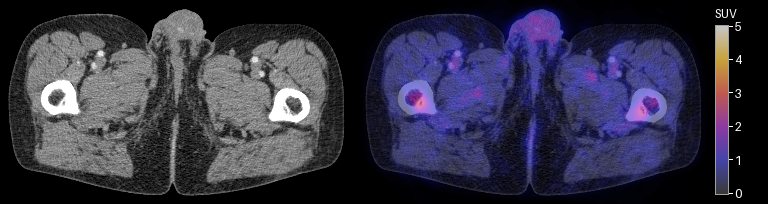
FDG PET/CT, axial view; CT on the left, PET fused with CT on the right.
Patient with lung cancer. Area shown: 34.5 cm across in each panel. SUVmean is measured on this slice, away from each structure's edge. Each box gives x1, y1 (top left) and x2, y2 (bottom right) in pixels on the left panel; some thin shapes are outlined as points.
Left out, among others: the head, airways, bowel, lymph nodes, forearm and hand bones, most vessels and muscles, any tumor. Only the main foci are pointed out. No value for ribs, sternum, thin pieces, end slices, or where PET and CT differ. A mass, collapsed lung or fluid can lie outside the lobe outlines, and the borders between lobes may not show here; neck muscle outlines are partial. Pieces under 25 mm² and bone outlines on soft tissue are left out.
Upper thighs.
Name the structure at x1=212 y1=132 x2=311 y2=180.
Left gluteus maximus, SUVmean 0.5.
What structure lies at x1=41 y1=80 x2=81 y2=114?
Right femur, SUVmean 1.5.
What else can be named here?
Left femur: x1=268 y1=88 x2=309 y2=122; SUVmean 1.5
Right gluteus maximus: x1=40 y1=124 x2=130 y2=174; SUVmean 0.5